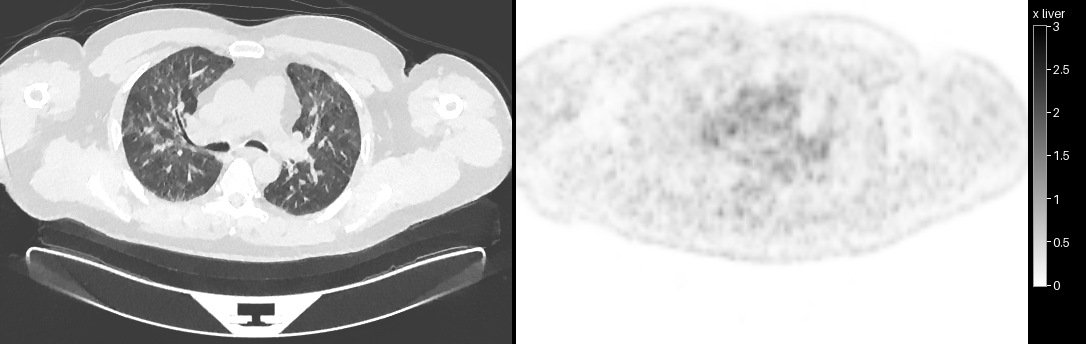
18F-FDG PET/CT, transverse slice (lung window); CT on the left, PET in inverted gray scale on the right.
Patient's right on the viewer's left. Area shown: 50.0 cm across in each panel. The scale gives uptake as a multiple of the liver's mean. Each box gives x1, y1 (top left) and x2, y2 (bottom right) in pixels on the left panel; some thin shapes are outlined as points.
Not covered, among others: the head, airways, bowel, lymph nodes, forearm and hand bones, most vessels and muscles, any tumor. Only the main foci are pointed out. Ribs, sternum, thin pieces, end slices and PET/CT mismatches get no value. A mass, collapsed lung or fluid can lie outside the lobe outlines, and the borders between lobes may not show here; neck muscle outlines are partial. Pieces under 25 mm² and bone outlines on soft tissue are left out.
Chest.
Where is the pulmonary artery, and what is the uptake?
Outline 263,80 277,81 282,89 277,122 283,134 299,146 300,156 278,153 260,128 237,136 215,136 218,129 248,113 255,99 255,88; mean uptake 0.8 times the liver's.
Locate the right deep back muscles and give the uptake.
At x1=189 y1=212 x2=230 y2=233; mean uptake 0.3 times the liver's.
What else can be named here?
Left scapula: outline 387,185 390,188 389,199 376,207 357,227 347,230 347,226 354,225 368,215 382,188
Right scapula: outline 92,176 99,180 106,196 129,216 128,221 121,218 93,193 89,185 89,179
Aorta: x1=215 y1=82 x2=249 y2=115 and x1=252 y1=156 x2=278 y2=182; mean uptake 0.8 times the liver's
Left ribs: x1=335 y1=74 x2=360 y2=107 and x1=361 y1=134 x2=368 y2=162 and x1=317 y1=191 x2=350 y2=221
Left deep back muscles: x1=238 y1=217 x2=277 y2=239; mean uptake 0.4 times the liver's
Left upper lobe: x1=290 y1=62 x2=361 y2=176; mean uptake 0.3 times the liver's
Vertebra: x1=221 y1=160 x2=255 y2=199 and x1=215 y1=202 x2=257 y2=219; mean uptake 0.5 times the liver's
Left lower lobe: x1=264 y1=160 x2=349 y2=216; mean uptake 0.3 times the liver's
Right humerus: x1=23 y1=82 x2=48 y2=107; mean uptake 0.2 times the liver's
Sternum: x1=229 y1=41 x2=263 y2=57
Right upper lobe: x1=121 y1=45 x2=232 y2=199; mean uptake 0.3 times the liver's
Left humerus: x1=439 y1=94 x2=464 y2=118; mean uptake 0.2 times the liver's
Right ribs: x1=123 y1=63 x2=150 y2=91 and x1=112 y1=120 x2=120 y2=150 and outline 123,168 137,180 148,201 144,202 134,193 123,175
Right lower lobe: x1=169 y1=156 x2=221 y2=202